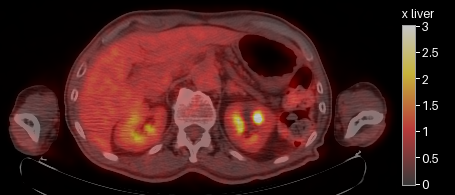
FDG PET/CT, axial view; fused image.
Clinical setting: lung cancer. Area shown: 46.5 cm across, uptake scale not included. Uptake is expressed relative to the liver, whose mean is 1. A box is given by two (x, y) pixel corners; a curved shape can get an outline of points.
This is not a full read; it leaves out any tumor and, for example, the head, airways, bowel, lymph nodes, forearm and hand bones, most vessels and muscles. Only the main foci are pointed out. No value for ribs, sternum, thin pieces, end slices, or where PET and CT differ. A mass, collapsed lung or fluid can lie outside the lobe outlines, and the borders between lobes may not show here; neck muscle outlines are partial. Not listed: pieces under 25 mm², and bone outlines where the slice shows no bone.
The slice passes through the abdomen.
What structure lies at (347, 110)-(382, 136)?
Left humerus, mean uptake 0.2 times the liver's.
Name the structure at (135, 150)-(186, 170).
Right deep back muscles, mean uptake 0.4 times the liver's.
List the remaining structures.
Left deep back muscles: (199, 148)-(255, 173); mean uptake 0.4 times the liver's
Right ribs: (77, 63)-(85, 76) and (71, 89)-(77, 100) and (75, 122)-(83, 137) and (148, 145)-(161, 153) and (103, 152)-(116, 160)
Right adrenal gland: (152, 98)-(160, 101)
Aorta: (191, 62)-(219, 89); mean uptake 0.9 times the liver's
Portal and splenic vein: (242, 84)-(262, 100) and (228, 66)-(235, 77)
Liver: outline (182, 26) (214, 26) (236, 31) (242, 36) (231, 43) (209, 43) (196, 54) (184, 59) (169, 77) (152, 83) (145, 90) (139, 105) (127, 112) (110, 129) (109, 150) (101, 150) (87, 137) (78, 110) (79, 89) (92, 58) (115, 40) (129, 34) (159, 33); mean uptake on this slice 1.0 times the whole liver's mean
Right kidney: (115, 104)-(166, 151); mean uptake 1.4 times the liver's
Left kidney: (224, 102)-(273, 151); mean uptake 1.3 times the liver's
Right humerus: (15, 113)-(39, 140); mean uptake 0.2 times the liver's
Vertebrae (parts of two levels): (174, 91)-(214, 149) and (181, 139)-(206, 161); mean uptake 0.7 times the liver's
Left adrenal gland: (225, 81)-(242, 93)
Left ribs: (317, 82)-(322, 92) and (319, 102)-(324, 112) and (306, 132)-(316, 145) and (229, 150)-(244, 159) and (274, 157)-(288, 162)
Stomach: (234, 34)-(297, 92); mean uptake 0.2 times the liver's
Increased uptake in or close to the left kidney lies at (234, 117)-(242, 131) and (253, 112)-(262, 123); highest among them: peak above 3 times the liver's mean, the top of the scale.